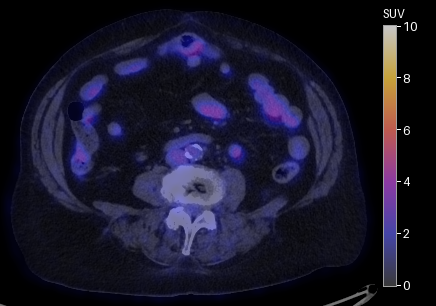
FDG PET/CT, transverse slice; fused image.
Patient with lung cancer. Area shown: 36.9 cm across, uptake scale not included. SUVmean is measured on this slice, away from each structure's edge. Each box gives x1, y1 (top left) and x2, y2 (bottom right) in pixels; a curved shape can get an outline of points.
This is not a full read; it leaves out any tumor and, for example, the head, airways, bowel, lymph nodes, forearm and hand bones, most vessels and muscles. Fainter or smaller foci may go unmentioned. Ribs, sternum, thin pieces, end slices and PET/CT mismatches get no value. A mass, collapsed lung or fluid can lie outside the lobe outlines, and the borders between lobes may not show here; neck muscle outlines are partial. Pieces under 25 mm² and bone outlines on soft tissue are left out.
The slice passes through the abdomen.
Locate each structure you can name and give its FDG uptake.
[{"structure": "aorta", "location": "x1=187 y1=144 x2=203 y2=159"}, {"structure": "inferior vena cava", "location": "x1=165 y1=149 x2=184 y2=165", "uptake": "SUVmean 2.4"}, {"structure": "left deep back muscles", "location": "x1=196 y1=220 x2=261 y2=262", "uptake": "SUVmean 0.8"}, {"structure": "right deep back muscles", "location": "x1=115 y1=220 x2=180 y2=263", "uptake": "SUVmean 0.7"}, {"structure": "left psoas", "location": "x1=225 y1=170 x2=243 y2=208", "uptake": "SUVmean 0.8"}, {"structure": "right psoas", "location": "x1=135 y1=168 x2=161 y2=203", "uptake": "SUVmean 0.9"}, {"structure": "vertebrae (parts of two levels)", "location": "x1=161 y1=167 x2=222 y2=205 and x1=165 y1=207 x2=181 y2=227 and outline 181,211 191,223 203,213 209,221 208,227 201,226 194,233 187,254 182,251 186,238 184,227 181,224 175,227 173,225 174,217 and x1=205 y1=211 x2=214 y2=227", "uptake": "SUVmean 1.1"}]